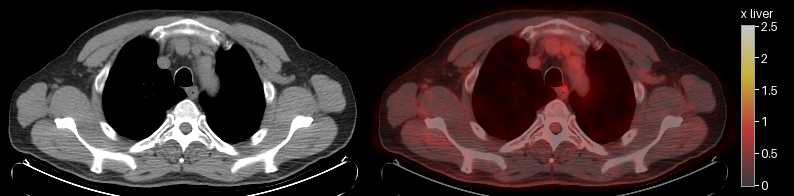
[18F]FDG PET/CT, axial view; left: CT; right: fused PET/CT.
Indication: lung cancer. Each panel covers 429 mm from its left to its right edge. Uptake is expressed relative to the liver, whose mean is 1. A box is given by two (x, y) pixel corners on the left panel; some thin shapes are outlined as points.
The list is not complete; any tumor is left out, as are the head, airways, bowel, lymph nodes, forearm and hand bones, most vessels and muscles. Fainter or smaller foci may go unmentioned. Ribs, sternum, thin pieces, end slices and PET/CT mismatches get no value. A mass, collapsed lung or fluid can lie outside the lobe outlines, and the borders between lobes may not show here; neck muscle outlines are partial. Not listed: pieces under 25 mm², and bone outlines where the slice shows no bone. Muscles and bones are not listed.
The slice passes through the chest.
The left upper lobe is at (200, 45)-(264, 142), mean uptake 0.2 times the liver's. Right upper lobe (102, 37)-(186, 138): mean uptake 0.2 times the liver's. Aorta: (202, 72)-(214, 85).